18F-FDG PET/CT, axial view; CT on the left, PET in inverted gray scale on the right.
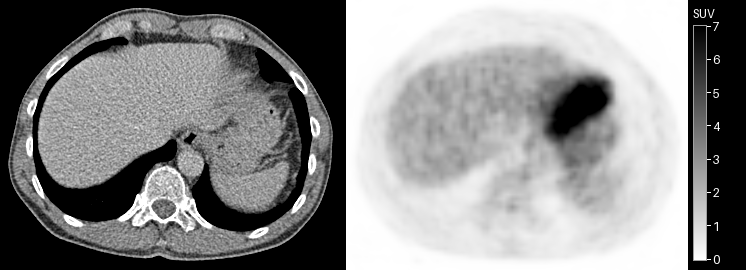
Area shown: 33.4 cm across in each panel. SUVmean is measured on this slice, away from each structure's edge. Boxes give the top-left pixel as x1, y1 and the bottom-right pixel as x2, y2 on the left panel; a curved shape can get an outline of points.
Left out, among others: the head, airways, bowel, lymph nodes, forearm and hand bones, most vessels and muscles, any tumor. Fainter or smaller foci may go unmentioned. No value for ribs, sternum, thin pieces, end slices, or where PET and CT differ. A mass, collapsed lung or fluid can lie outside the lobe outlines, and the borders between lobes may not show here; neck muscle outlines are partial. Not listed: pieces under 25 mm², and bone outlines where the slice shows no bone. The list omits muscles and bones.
Lower chest and upper abdomen.
On this slice:
- Liver: x1=38 y1=43 x2=223 y2=185; SUVmean 2.4
- Left lower lobe: outline 292,89 297,89 303,96 311,131 306,173 297,199 274,221 255,228 231,230 207,221 199,213 193,196 193,188 201,179 205,165 215,196 227,208 239,213 269,211 284,202 295,188 302,165 302,140 290,98; SUVmean 0.7
- Right lower lobe: outline 94,43 104,43 106,47 93,51 64,71 50,86 41,103 37,120 37,151 47,175 64,188 98,186 141,157 171,140 175,142 172,158 155,162 147,169 126,212 100,221 76,218 54,204 39,181 33,155 33,117 45,85 74,56; SUVmean 0.7
- Right middle lobe: x1=101 y1=39 x2=126 y2=45
- Left upper lobe: x1=256 y1=49 x2=291 y2=81
- Spleen: x1=213 y1=162 x2=287 y2=208; SUVmean 2.1
- Stomach: x1=207 y1=102 x2=281 y2=173; SUVmean 3.2; within 1 cm of its outline or inside it: peak above SUV 7, the top of the scale
- Right ventricle: x1=228 y1=72 x2=246 y2=82
- Aorta: x1=178 y1=149 x2=203 y2=176; SUVmean 1.9
- Inferior vena cava: x1=135 y1=129 x2=169 y2=153; SUVmean 1.8